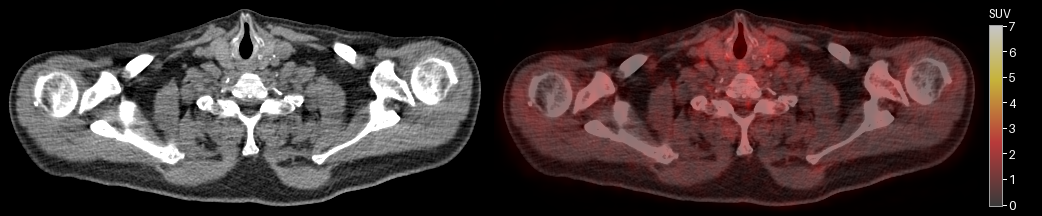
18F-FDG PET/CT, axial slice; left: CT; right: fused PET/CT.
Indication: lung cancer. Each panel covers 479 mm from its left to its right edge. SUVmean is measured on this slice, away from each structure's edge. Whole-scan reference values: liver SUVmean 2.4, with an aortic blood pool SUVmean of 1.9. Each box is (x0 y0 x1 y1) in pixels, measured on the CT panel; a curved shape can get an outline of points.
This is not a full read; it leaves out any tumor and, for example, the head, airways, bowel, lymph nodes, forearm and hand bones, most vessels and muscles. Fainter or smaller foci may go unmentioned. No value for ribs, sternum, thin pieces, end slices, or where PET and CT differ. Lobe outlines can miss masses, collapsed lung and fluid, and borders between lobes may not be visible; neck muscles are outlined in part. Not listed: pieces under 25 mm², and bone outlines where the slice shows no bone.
The slice passes through the thoracic inlet.
Left lobe of the thyroid at (260 42 271 68). The right lobe of the thyroid is at (216 43 231 68). Left paraspinal muscles, (258 116 287 152), mean SUV 0.9. Right paraspinal muscles (210 117 243 152): mean SUV 1.0. The left clavicle is at (334 43 356 63). Right clavicle (125 54 152 76): mean SUV 0.4. Left humerus, (410 57 456 104), mean SUV 0.6. Right humerus, (33 71 78 117), mean SUV 0.6. Left scapula, outline 385,60 393,63 394,74 407,84 414,105 391,99 389,104 399,116 396,123 366,135 318,163 315,155 352,139 366,126 370,117 369,105 378,98 371,76, mean SUV 1.2. The right scapula is at outline 132,103 137,110 133,116 153,125 143,134 149,137 145,139 163,146 172,144 181,156 175,162 153,157 90,128 99,119 110,119 112,126 124,129 112,119 118,106 and (78 71 120 114), mean SUV 1.1. Vertebrae (parts of three levels), (242 74 258 78) and (221 80 281 96) and (262 97 293 115) and (207 99 240 115) and (241 116 258 153), mean SUV 1.4. The right rib is at (198 96 213 109). The left rib is at (285 95 303 106).